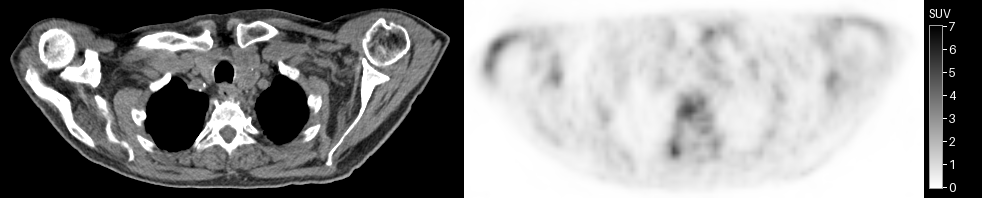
18F-FDG PET/CT, axial slice; left: CT; right: PET, darker meaning more uptake.
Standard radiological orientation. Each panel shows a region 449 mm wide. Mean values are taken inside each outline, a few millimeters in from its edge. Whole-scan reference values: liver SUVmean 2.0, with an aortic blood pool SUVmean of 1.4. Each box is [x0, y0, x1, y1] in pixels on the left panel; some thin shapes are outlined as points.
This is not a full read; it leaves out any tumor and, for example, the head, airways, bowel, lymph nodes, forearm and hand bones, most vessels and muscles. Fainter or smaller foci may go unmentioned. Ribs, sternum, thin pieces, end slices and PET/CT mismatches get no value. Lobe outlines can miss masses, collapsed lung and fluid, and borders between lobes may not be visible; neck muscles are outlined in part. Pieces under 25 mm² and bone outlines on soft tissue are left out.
Lower neck and top of the chest.
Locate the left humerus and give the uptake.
At [362, 19, 409, 67]; SUVmean 0.9.
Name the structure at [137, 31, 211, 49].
Right clavicle, SUVmean 0.8.
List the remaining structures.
Left scapula: outline 363,58 388,79 374,87 362,114 333,151 329,164 332,146 340,141 360,111; SUVmean 2.1
Vertebrae (parts of two levels): [211, 102, 243, 127] and outline 237,125 240,125 243,132 254,142 241,142 230,152 219,142 197,149 214,128 217,128 224,142 233,142 237,135
Left deep back muscles: [235, 147, 266, 169]; SUVmean 1.4
Left ribs: [278, 62, 297, 79] and [307, 96, 320, 112] and [245, 117, 257, 133] and [304, 125, 319, 141]
Right deep back muscles: [194, 147, 226, 170]
Right humerus: [38, 28, 75, 69]; SUVmean 1.1
Left upper lobe: [257, 76, 306, 142]; SUVmean 0.5, well below the liver
Right scapula: outline 37,55 44,67 39,71 41,81 70,102 74,121 91,139 104,139 105,126 94,107 83,97 83,91 91,90 108,102 104,105 115,118 113,132 121,137 119,139 134,142 137,150 134,160 126,159 125,149 94,149 72,133 59,110 40,96 26,78 and [61, 49, 100, 87]; SUVmean 1.7
Right ribs: [150, 74, 170, 90] and [132, 110, 145, 124] and [196, 123, 210, 144] and [138, 136, 153, 150]
Left thyroid lobe: [234, 58, 254, 88]; SUVmean 1.5, below the liver
Right thyroid lobe: [197, 56, 219, 79]; SUVmean 0.8, below the liver
Left clavicle: [237, 22, 278, 47]; SUVmean 2.3
Right upper lobe: [146, 79, 206, 150]; SUVmean 0.4, well below the liver
A focus of increased uptake lies in the spine, at [218, 104, 231, 115]; peak SUV 5.0 in this picture. There is a focus of increased uptake at the edge of the right deep back muscles (peak SUV 4.8 in this picture), at [206, 143, 216, 158]. There is a focus of increased uptake in the right arm or shoulder (peak SUV 4.6 in this picture), at [21, 37, 39, 71]. Focal uptake in the lower neck or upper chest, near the midline, next to the spine, at [217, 96, 241, 109]: peak SUV 3.7 in this picture. At the edge of a vertebra, degenerative change or muscle can take up FDG; infection, inflammation or a tumor can look the same.